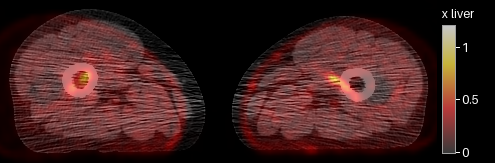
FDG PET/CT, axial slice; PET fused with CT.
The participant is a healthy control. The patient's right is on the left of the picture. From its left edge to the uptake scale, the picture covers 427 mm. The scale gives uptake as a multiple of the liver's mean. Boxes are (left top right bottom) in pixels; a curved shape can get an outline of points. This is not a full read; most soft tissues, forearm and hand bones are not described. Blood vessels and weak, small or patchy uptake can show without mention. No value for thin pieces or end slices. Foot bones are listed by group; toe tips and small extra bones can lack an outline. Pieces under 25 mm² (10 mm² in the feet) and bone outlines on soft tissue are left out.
Thighs.
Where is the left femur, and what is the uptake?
At (340 67 375 101); about 0.2 x liver.
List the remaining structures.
Right femur: (62 63 97 97); about 0.4 x liver